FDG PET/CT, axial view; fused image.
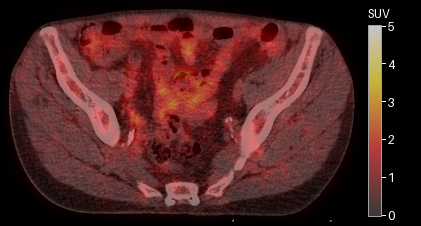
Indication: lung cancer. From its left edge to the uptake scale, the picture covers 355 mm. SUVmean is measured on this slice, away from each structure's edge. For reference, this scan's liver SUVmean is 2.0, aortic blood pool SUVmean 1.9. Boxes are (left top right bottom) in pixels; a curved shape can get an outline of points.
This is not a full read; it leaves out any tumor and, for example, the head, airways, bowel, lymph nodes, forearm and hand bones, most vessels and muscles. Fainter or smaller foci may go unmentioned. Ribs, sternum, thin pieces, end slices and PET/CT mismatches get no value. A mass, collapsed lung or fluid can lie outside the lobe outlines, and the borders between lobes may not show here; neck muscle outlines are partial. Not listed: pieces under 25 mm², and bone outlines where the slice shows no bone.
Pelvic level.
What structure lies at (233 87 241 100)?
Left iliac vein.
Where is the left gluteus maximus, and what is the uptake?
Outline 328,130 335,132 331,148 320,165 300,182 244,199 231,200 225,196 228,187 291,161; SUVmean 0.6.
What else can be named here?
Sacrum: (165 183 198 205) and (205 172 232 196) and (138 183 161 197); SUVmean 0.8
Left gluteus minimus: outline 319,44 324,44 331,53 323,85 311,102 279,125 276,121 282,110 304,91 312,79; SUVmean 0.7
Right iliac vein: (124 86 132 97)
Right ilium: outline 44,27 57,30 58,43 78,80 114,110 118,126 118,139 114,145 108,145 96,134 90,116 59,83 56,67 42,39; SUVmean 1.2
Right iliac artery: (128 78 135 85)
Left iliopsoas: (241 38 304 103); SUVmean 0.7
Right gluteus medius: outline 25,58 32,61 33,75 43,94 97,147 100,162 78,156 31,122 18,83 19,66; SUVmean 0.7
Left gluteus medius: outline 335,58 343,66 346,89 334,117 309,142 274,162 265,162 265,153 282,129 321,94 328,67; SUVmean 0.7
Right gluteus minimus: outline 38,46 43,47 58,85 87,116 89,129 79,125 45,88 34,57; SUVmean 0.7
Left ilium: outline 310,27 323,32 306,86 275,116 266,137 247,155 243,166 235,169 241,156 242,126 248,113 287,82 304,49 305,35; SUVmean 1.1
Right gluteus maximus: outline 30,123 46,133 74,160 102,175 134,186 140,192 140,199 124,200 91,194 54,176 34,148 28,132; SUVmean 0.6
Left iliac artery: (236 80 241 86)
Right iliopsoas: (64 44 123 100); SUVmean 0.8